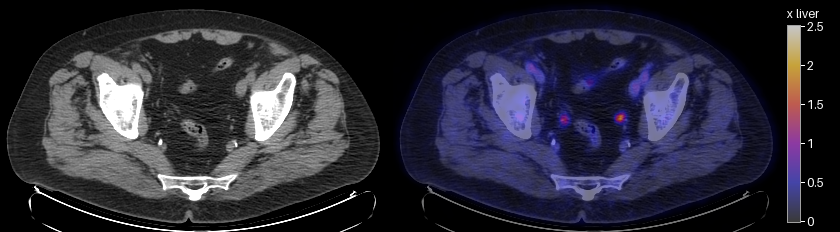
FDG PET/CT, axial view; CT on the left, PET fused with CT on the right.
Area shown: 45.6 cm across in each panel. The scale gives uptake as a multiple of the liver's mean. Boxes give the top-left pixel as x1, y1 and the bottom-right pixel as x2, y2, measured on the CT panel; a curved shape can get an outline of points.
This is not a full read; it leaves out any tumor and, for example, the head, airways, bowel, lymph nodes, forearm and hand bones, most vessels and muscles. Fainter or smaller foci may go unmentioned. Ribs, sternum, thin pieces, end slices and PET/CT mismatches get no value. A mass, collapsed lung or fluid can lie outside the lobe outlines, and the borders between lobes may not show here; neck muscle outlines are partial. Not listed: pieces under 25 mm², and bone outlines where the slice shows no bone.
Pelvic level.
Left external iliac artery: x1=246 y1=72 x2=254 y2=82. Right external iliac or femoral artery at x1=132 y1=64 x2=140 y2=72. The left external iliac vein is at x1=236 y1=79 x2=247 y2=96. The right external iliac vein is at x1=140 y1=70 x2=150 y2=83. Left gluteus maximus, x1=230 y1=144 x2=340 y2=197, mean uptake 0.2 times the liver's. Right gluteus maximus, x1=46 y1=139 x2=159 y2=196, mean uptake 0.2 times the liver's. Left gluteus medius, x1=274 y1=83 x2=339 y2=150, mean uptake 0.2 times the liver's. Right gluteus medius, x1=49 y1=86 x2=88 y2=145, mean uptake 0.3 times the liver's. Left gluteus minimus, outline 304,77 313,82 308,109 291,129 281,134 280,130 297,104, mean uptake 0.2 times the liver's. Right gluteus minimus outline 79,78 83,80 95,107 111,125 114,133 97,128 83,111 74,90 74,84: mean uptake 0.2 times the liver's. Left iliopsoas, x1=255 y1=57 x2=301 y2=89, mean uptake 0.2 times the liver's. Right iliopsoas x1=90 y1=57 x2=137 y2=84: mean uptake 0.3 times the liver's. Left ilium x1=251 y1=73 x2=295 y2=140: mean uptake 0.4 times the liver's. Right ilium and acetabulum x1=98 y1=74 x2=142 y2=138: mean uptake 0.4 times the liver's. The sacrum is at x1=158 y1=174 x2=236 y2=199, mean uptake 0.3 times the liver's.